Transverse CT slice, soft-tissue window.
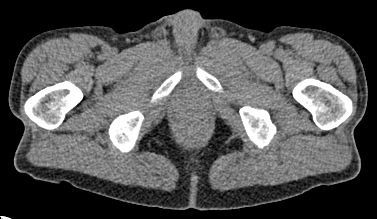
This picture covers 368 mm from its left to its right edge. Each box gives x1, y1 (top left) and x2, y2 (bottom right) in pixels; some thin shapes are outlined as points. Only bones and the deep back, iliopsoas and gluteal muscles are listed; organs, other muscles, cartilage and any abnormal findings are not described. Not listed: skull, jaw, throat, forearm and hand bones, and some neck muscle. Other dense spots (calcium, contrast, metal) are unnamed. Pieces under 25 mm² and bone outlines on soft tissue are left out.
Pelvis.
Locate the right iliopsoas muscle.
At x1=71 y1=64 x2=90 y2=82.
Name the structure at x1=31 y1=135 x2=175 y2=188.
Right gluteus maximus.
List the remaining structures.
Left femur: x1=292 y1=78 x2=351 y2=129
Right ischium: x1=109 y1=111 x2=142 y2=151
Right pubis: outline 179,71 181,74 172,90 161,99 153,100 153,95 157,89 171,75
Left ischium: x1=239 y1=106 x2=275 y2=147
Left iliopsoas muscle: x1=286 y1=57 x2=309 y2=77
Left ischiopubic ramus: x1=196 y1=64 x2=222 y2=93
Left gluteus maximus: x1=213 y1=135 x2=347 y2=190
Right femur: x1=24 y1=81 x2=82 y2=129